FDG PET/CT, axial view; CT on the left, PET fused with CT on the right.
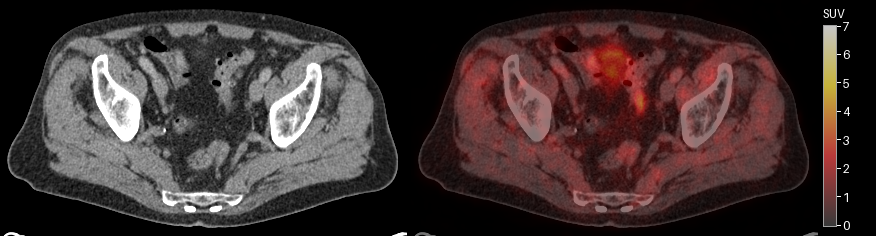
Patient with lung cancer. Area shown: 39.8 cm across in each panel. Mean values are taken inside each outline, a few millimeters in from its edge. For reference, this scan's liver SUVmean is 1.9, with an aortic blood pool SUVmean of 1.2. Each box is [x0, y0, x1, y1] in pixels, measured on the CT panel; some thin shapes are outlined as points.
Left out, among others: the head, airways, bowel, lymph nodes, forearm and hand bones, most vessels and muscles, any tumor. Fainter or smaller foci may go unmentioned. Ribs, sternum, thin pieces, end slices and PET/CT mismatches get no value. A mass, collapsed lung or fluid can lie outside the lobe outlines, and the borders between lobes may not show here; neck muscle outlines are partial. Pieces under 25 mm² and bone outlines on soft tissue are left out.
Pelvic level.
| Structure | Location | Uptake |
|---|---|---|
| left external iliac artery | [260, 67, 271, 81] | - |
| right iliac artery | [138, 56, 154, 73] | - |
| left external iliac vein | [249, 78, 264, 100] | SUVmean 0.9, below the liver |
| right iliac vein | [152, 71, 167, 100] | - |
| left gluteus maximus | outline 357,147 364,148 364,161 361,169 353,175 297,187 259,206 246,204 249,196 282,171 295,165 325,161 | SUVmean 0.6 |
| right gluteus maximus | outline 52,141 62,142 92,158 139,174 153,185 161,198 161,206 146,206 128,193 61,172 52,155 | SUVmean 0.6 |
| left gluteus medius | [295, 73, 368, 158] | SUVmean 1.1 |
| right gluteus medius | [46, 70, 120, 158] | SUVmean 1.1 |
| left gluteus minimus | outline 329,68 338,71 341,78 333,113 313,137 302,140 325,100 326,71 | SUVmean 0.7 |
| right gluteus minimus | [71, 61, 107, 129] | SUVmean 1.1 |
| left iliopsoas | outline 317,45 324,47 327,55 308,64 304,77 293,89 276,100 266,100 266,82 281,73 303,51 | SUVmean 1.5 |
| right iliopsoas | outline 89,42 110,48 135,70 141,71 144,90 134,95 121,86 109,69 108,59 86,50 | SUVmean 0.8 |
| left ilium | [269, 64, 321, 146] | SUVmean 0.7 |
| right ilium | [92, 56, 139, 140] | SUVmean 0.8 |
| sacrum | [163, 191, 241, 212] | SUVmean 0.7 |